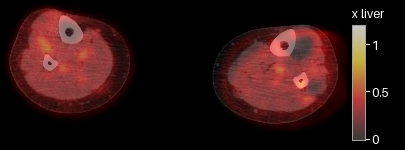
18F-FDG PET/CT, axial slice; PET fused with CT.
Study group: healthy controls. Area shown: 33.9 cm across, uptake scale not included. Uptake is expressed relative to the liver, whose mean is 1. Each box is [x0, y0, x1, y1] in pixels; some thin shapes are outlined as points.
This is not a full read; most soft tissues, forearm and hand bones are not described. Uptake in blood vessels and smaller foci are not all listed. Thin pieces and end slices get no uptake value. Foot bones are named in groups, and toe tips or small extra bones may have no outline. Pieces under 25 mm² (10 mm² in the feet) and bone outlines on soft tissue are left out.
The slice passes through the lower legs.
Structures:
- Left fibula: [294, 72, 307, 88]
- Right fibula: [43, 54, 57, 70]
- Left tibia: [270, 29, 295, 57]; mean uptake 0.3 times the liver's
- Right tibia: [58, 15, 82, 44]; mean uptake 0.1 times the liver's